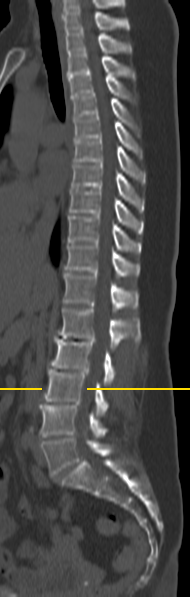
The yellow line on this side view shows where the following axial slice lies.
The line crosses the L3 vertebral body.
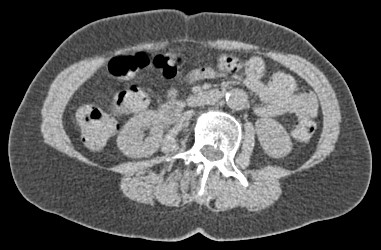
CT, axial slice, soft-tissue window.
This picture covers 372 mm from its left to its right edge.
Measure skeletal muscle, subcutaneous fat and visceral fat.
Visceral fat: 99 cm²
Subcutaneous fat: 261 cm², mean density -107 HU
Skeletal muscle: 120 cm², mean density 27 HU